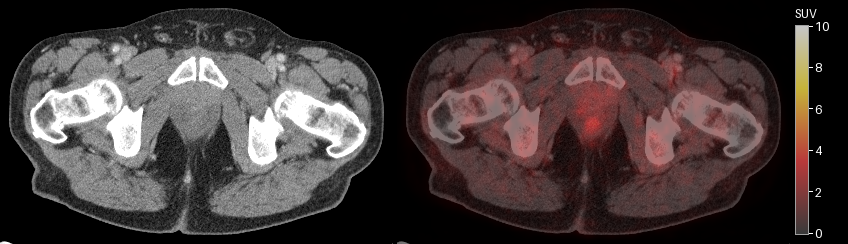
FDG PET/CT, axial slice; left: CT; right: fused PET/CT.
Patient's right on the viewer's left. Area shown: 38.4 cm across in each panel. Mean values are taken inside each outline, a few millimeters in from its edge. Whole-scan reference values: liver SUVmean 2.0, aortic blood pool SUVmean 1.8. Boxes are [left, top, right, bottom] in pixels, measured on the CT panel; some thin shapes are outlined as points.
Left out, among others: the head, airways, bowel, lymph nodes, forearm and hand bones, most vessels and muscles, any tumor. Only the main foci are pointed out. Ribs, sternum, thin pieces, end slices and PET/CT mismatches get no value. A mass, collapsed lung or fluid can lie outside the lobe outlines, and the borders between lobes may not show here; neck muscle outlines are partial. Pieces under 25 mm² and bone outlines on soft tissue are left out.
Pelvic level.
[{"structure": "left gluteus maximus", "location": "[213, 161, 335, 215]", "uptake": "mean SUV 0.7"}, {"structure": "right gluteus maximus", "location": "[48, 148, 163, 209]", "uptake": "mean SUV 0.7"}, {"structure": "left iliopsoas muscle", "location": "[288, 65, 327, 97]", "uptake": "mean SUV 0.8"}, {"structure": "right iliopsoas muscle", "location": "[74, 53, 109, 77]", "uptake": "mean SUV 0.8"}, {"structure": "left ischium", "location": "[248, 113, 281, 164]", "uptake": "mean SUV 1.6"}, {"structure": "left pubis", "location": "[199, 56, 227, 89]", "uptake": "mean SUV 1.3"}, {"structure": "right ischium", "location": "[107, 107, 141, 157]", "uptake": "mean SUV 1.4"}, {"structure": "right pubis", "location": "[168, 58, 195, 84]", "uptake": "mean SUV 1.1"}, {"structure": "left femur", "location": "[273, 88, 365, 157]", "uptake": "mean SUV 0.9"}, {"structure": "right femur", "location": "[30, 78, 122, 143]", "uptake": "mean SUV 0.8"}]